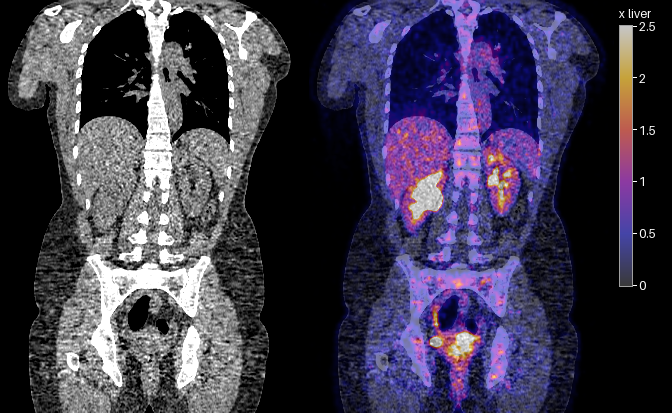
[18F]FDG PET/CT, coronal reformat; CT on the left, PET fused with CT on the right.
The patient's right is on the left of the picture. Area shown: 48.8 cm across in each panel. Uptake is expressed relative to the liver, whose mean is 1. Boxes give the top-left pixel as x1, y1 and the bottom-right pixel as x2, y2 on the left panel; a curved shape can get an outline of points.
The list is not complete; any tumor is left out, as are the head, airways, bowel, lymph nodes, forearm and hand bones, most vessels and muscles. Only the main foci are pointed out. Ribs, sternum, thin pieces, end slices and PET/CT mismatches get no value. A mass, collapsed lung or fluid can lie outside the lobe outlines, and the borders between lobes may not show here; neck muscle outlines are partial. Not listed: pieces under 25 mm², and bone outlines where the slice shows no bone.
The plane lies in the back part of the trunk.
| Structure | Location | Uptake |
|---|---|---|
| left kidney | x1=175 y1=151 x2=211 y2=217 | about 1.3 x liver |
| right kidney | x1=92 y1=171 x2=136 y2=230 | above the display maximum of 2.5 x liver |
| liver | x1=78 y1=119 x2=141 y2=198 | here 1.0 times the whole liver's mean |
| lower lobe of the left lung | x1=173 y1=81 x2=228 y2=143 | about 0.3 x liver |
| lower lobe of the right lung | x1=80 y1=70 x2=147 y2=138 and x1=138 y1=63 x2=150 y2=90 and x1=136 y1=67 x2=141 y2=71 | about 0.4 x liver |
| middle lobe of the right lung | x1=82 y1=73 x2=103 y2=80 | - |
| upper lobe of the left lung | x1=165 y1=13 x2=227 y2=87 | about 0.3 x liver |
| upper lobe of the right lung | x1=82 y1=12 x2=148 y2=75 | about 0.3 x liver |
| spleen | x1=181 y1=130 x2=227 y2=185 | about 0.7 x liver |
| aorta | x1=168 y1=94 x2=182 y2=132 and x1=164 y1=44 x2=182 y2=71 | about 0.8 x liver |
| pulmonary artery | x1=180 y1=59 x2=187 y2=66 | - |
| left gluteus maximus | x1=199 y1=294 x2=239 y2=412 | about 0.2 x liver |
| right gluteus maximus | x1=59 y1=368 x2=91 y2=412 and x1=59 y1=297 x2=73 y2=352 | about 0.2 x liver |
| left gluteus medius | x1=200 y1=265 x2=220 y2=326 | about 0.2 x liver |
| right gluteus medius | x1=68 y1=264 x2=98 y2=340 | about 0.2 x liver |
| left psoas muscle | x1=170 y1=183 x2=182 y2=232 | about 0.2 x liver |
| right psoas muscle | outline 141,179 142,185 135,211 129,216 127,214 127,209 132,203 135,190 and x1=124 y1=220 x2=131 y2=235 | - |
| left pelvic bone | x1=176 y1=327 x2=199 y2=387 | about 0.9 x liver |
| left iliac bone | x1=179 y1=256 x2=209 y2=317 | about 0.7 x liver |
| right iliac bone, acetabulum and ischium | x1=87 y1=253 x2=121 y2=386 | about 0.7 x liver |
| sacrum | x1=112 y1=268 x2=187 y2=304 | about 0.8 x liver |
| right femur | x1=66 y1=353 x2=78 y2=371 | about 0.2 x liver |
| left scapula | outline 246,12 253,13 255,18 242,32 240,41 245,50 245,59 241,59 237,35 227,25 241,25 245,20 | about 0.4 x liver |
| right scapula | x1=60 y1=19 x2=80 y2=43 and x1=45 y1=6 x2=60 y2=15 | about 0.5 x liver |
| vertebrae (parts of 16 levels) | x1=132 y1=0 x2=153 y2=6 and x1=160 y1=0 x2=170 y2=8 and x1=144 y1=7 x2=170 y2=25 and x1=148 y1=28 x2=164 y2=40 and x1=151 y1=41 x2=161 y2=52 and x1=154 y1=53 x2=158 y2=58 and x1=152 y1=78 x2=159 y2=88 and x1=148 y1=91 x2=162 y2=103 and x1=148 y1=103 x2=165 y2=118 and x1=146 y1=119 x2=169 y2=132 and x1=145 y1=135 x2=170 y2=148 and x1=144 y1=152 x2=171 y2=167 and x1=144 y1=170 x2=169 y2=188 and x1=144 y1=192 x2=148 y2=201 and x1=162 y1=193 x2=167 y2=203 and x1=137 y1=212 x2=147 y2=223 and x1=160 y1=214 x2=168 y2=223 and x1=129 y1=230 x2=145 y2=242 and x1=158 y1=231 x2=173 y2=245 and x1=120 y1=248 x2=140 y2=260 and x1=160 y1=249 x2=182 y2=263 and x1=143 y1=264 x2=156 y2=267 | about 0.9 x liver |
| right ribs | x1=137 y1=10 x2=142 y2=15 and x1=93 y1=26 x2=100 y2=34 and x1=82 y1=44 x2=86 y2=52 and x1=78 y1=56 x2=83 y2=63 and x1=76 y1=69 x2=81 y2=77 and x1=76 y1=83 x2=80 y2=94 and x1=76 y1=101 x2=80 y2=112 and x1=75 y1=120 x2=78 y2=132 and x1=73 y1=146 x2=76 y2=157 and x1=77 y1=174 x2=80 y2=185 and x1=85 y1=199 x2=88 y2=208 | - |
| left ribs | x1=173 y1=7 x2=181 y2=14 and x1=204 y1=16 x2=213 y2=25 and x1=218 y1=34 x2=223 y2=43 and x1=223 y1=48 x2=228 y2=58 and x1=228 y1=66 x2=231 y2=75 and x1=228 y1=82 x2=232 y2=91 and x1=229 y1=98 x2=233 y2=107 and x1=228 y1=116 x2=230 y2=128 and x1=230 y1=139 x2=233 y2=151 and x1=228 y1=167 x2=230 y2=178 and x1=220 y1=192 x2=222 y2=200 | - |
Increased uptake in or close to the left kidney lies at x1=179 y1=155 x2=184 y2=162, x1=179 y1=167 x2=198 y2=205 and x1=194 y1=171 x2=200 y2=176; brightest of these: peak above the display maximum of 2.5 x liver. On PET there is increased uptake at x1=99 y1=171 x2=133 y2=219, in or next to the right kidney (peak above the display maximum of 2.5 x liver).
There is also increased uptake at x1=126 y1=318 x2=128 y2=326 and x1=124 y1=312 x2=126 y2=315 (brightest of these: peak above the display maximum of 2.5 x liver), outside the named organs. Uptake is also increased at x1=139 y1=332 x2=167 y2=356 and x1=120 y1=337 x2=132 y2=346 (brightest of these: peak above the display maximum of 2.5 x liver).